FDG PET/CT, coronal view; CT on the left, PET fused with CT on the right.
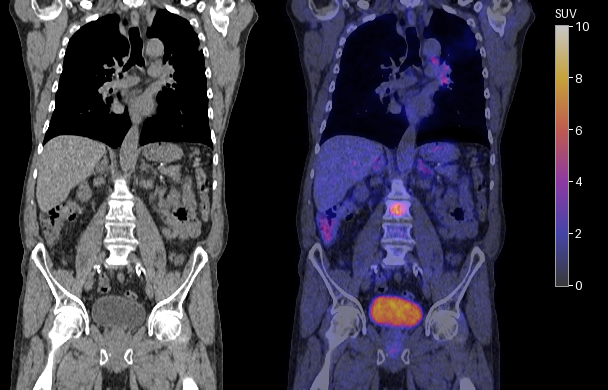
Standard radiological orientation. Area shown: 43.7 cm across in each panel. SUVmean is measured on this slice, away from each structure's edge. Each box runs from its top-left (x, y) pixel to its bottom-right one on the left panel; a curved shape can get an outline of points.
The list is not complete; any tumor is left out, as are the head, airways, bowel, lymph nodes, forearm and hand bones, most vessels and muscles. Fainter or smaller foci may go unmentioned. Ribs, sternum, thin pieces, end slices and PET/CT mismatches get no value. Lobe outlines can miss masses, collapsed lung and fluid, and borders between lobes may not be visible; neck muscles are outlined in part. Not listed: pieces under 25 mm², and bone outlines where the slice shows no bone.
The plane lies in the middle of the trunk.
The left adrenal gland is at (140, 159) to (155, 171). Right adrenal gland at (95, 150) to (106, 171). The urinary bladder is at (92, 298) to (144, 327), peak SUV 8.2 in this picture. Left kidney: (159, 187) to (178, 207). Right kidney at (77, 182) to (91, 200). Liver, (35, 135) to (104, 211), SUVmean about 1.8. The left lower lobe is at (140, 90) to (211, 147), SUVmean about 0.2, well below the liver. Right lower lobe (44, 88) to (129, 147): SUVmean about 0.4, well below the liver. Right middle lobe: (69, 84) to (100, 96). Left upper lobe (147, 9) to (205, 108): SUVmean about 0.5, well below the liver. Right upper lobe (58, 15) to (127, 89): SUVmean about 0.4, well below the liver. Pancreas, (161, 165) to (179, 177), SUVmean about 1.5, below the liver. The stomach is at (142, 142) to (182, 162), SUVmean about 1.9, similar to the liver. Left atrium (128, 96) to (149, 113): SUVmean about 1.1, below the liver. Aorta (119, 126) to (139, 171) and (145, 41) to (163, 55): SUVmean about 1.2, below the liver. The left iliac artery is at (136, 264) to (143, 269). Left iliac vein at (126, 253) to (139, 271) and (145, 279) to (153, 297). The right iliac vein is at (84, 276) to (92, 290) and (95, 251) to (105, 263). Portal and splenic vein at (158, 167) to (163, 170). Pulmonary artery (105, 77) to (137, 89) and (148, 66) to (161, 76): SUVmean about 1.4, below the liver. Left gluteus medius, (197, 266) to (211, 321), SUVmean about 0.8. The right gluteus medius is at (23, 262) to (39, 323), SUVmean about 0.9. The left gluteus minimus is at (186, 277) to (199, 327), SUVmean about 0.6. The right gluteus minimus is at (37, 272) to (52, 320), SUVmean about 0.9. Left iliopsoas outline (138, 202) (141, 202) (146, 208) (155, 230) (160, 236) (164, 273) (180, 272) (185, 267) (187, 259) (191, 257) (190, 273) (177, 288) (163, 299) (156, 299) (153, 283) (140, 256) (136, 228) (138, 222) (136, 206) and (175, 351) to (185, 366): SUVmean about 1.0. The right iliopsoas is at outline (100, 206) (103, 206) (103, 215) (99, 250) (80, 285) (80, 290) (74, 295) (51, 275) (48, 261) (57, 270) (75, 271) (79, 240) and (55, 352) to (57, 357), SUVmean about 1.0. Left ilium and acetabulum outline (197, 246) (202, 247) (207, 258) (201, 269) (194, 276) (180, 304) (182, 316) (180, 318) (165, 316) (156, 321) (152, 326) (152, 335) (148, 335) (149, 317) (153, 307) (183, 284) (193, 267): SUVmean about 0.7. The left pubic bone is at (123, 349) to (132, 363), SUVmean about 0.7. The right ilium and acetabulum are at outline (38, 242) (41, 242) (44, 247) (45, 263) (50, 275) (66, 291) (77, 296) (84, 307) (88, 321) (88, 333) (85, 333) (84, 324) (75, 316) (71, 314) (57, 316) (54, 314) (56, 298) (46, 277) (32, 258) (32, 249), SUVmean about 0.7. Right inferior pubic (ischiopubic) ramus: (99, 349) to (106, 365). Left clavicle at (181, 0) to (194, 5). Right clavicle: (81, 0) to (91, 8). Left femur, (155, 315) to (180, 340) and (183, 377) to (197, 389), SUVmean about 0.5. Right femur, outline (61, 311) (75, 311) (80, 315) (80, 335) (69, 336) (63, 344) (60, 344) (53, 351) (50, 389) (33, 389) (48, 361) (48, 354) (51, 350) (51, 339) (48, 334) (53, 327) (56, 315), SUVmean about 0.5. Left humerus (214, 0) to (234, 16): SUVmean about 0.2. Right humerus (31, 0) to (61, 20): SUVmean about 0.5. Left scapula (209, 6) to (227, 35) and (197, 2) to (204, 10): SUVmean about 0.9. The right scapula is at (65, 0) to (70, 5). Vertebrae (parts of five levels), (123, 0) to (142, 6) and (111, 180) to (132, 198) and (106, 201) to (134, 218) and (104, 223) to (136, 241) and (106, 246) to (134, 263), SUVmean about 1.9 outside the focus. Right ribs at (86, 15) to (97, 21) and (70, 26) to (78, 33) and (63, 37) to (67, 44) and (59, 49) to (64, 57) and (56, 64) to (61, 72) and (53, 82) to (57, 91) and (48, 101) to (54, 111) and (43, 120) to (47, 132) and (38, 142) to (41, 153) and (34, 169) to (35, 177). Left ribs at (166, 6) to (178, 14) and (189, 19) to (197, 25) and (198, 34) to (204, 40) and (203, 47) to (207, 55) and (206, 69) to (209, 78) and (206, 88) to (211, 98) and (208, 109) to (212, 119) and (210, 129) to (214, 141) and (213, 154) to (217, 164) and (213, 180) to (215, 188).
A focus of increased uptake lies in the spine, at (112, 202) to (127, 215); peak SUV 6.6 in this picture. Focal uptake in the chest, left of the midline, next to the left upper lobe, at (163, 64) to (171, 83): peak SUV 4.6 in this picture. A focus of increased uptake lies in the chest, left of the midline, next to the aorta and the pulmonary artery, at (153, 58) to (161, 63); peak SUV 4.2 in this picture.
There is also increased uptake at (46, 225) to (49, 231) and (48, 234) to (50, 237) (brightest of these: peak SUV 4.5 in this picture), outside the named organs.